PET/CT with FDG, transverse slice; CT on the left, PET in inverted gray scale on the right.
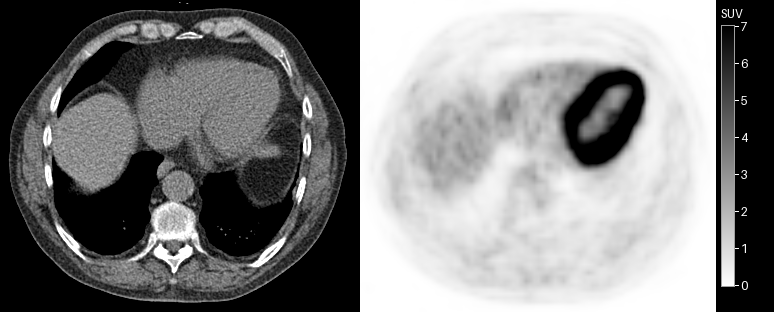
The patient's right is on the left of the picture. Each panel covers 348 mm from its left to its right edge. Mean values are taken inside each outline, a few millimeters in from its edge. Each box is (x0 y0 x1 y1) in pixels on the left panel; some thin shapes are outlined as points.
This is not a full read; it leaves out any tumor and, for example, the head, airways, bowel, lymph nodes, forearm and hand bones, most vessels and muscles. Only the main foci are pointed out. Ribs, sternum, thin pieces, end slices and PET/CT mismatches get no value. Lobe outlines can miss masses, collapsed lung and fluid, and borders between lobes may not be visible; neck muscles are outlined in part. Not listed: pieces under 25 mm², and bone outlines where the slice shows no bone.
Level of the lung bases and upper abdomen.
Liver (53 94 136 184): SUVmean 2.3. Left lower lobe, (200 172 292 257), SUVmean 0.7. The right lower lobe is at (53 152 162 254), SUVmean 0.7. Right middle lobe, outline 111,43 130,46 119,53 96,82 76,92 59,111 63,92 74,75 102,47, SUVmean 0.5. Myocardium, outline 257,66 272,70 281,84 283,94 275,119 264,139 249,154 229,162 216,159 210,149 236,146 257,128 273,103 273,80 266,74 251,75 243,80 226,105 212,116 202,140 199,137 199,113 231,76, above SUV 7, the top of the scale. The right atrium is at (137 78 195 146), SUVmean 2.1. Left ventricle, (203 75 273 149), SUVmean 5.2. Right ventricle (168 55 256 115): SUVmean 2.4. Aorta, (162 170 193 200), SUVmean 1.6. The inferior vena cava is at (145 135 179 149). Left deep back muscles (179 260 232 288): SUVmean 1.0. Right deep back muscles, (111 260 167 285), SUVmean 1.0. Sternum: (182 33 196 37). Vertebrae (parts of two levels): (157 221 193 240) and (156 246 166 251) and (179 246 190 251) and outline 154,250 159,253 166,253 171,257 190,250 190,256 185,257 173,271 166,260 160,259 154,254. Right ribs at (51 89 59 111) and (43 126 50 146) and (45 165 52 186) and (57 225 84 259) and (132 236 154 259). Left ribs at (276 50 292 75) and (303 97 311 119) and (303 134 310 155) and (296 177 305 203) and (193 236 203 251) and (248 238 284 266).